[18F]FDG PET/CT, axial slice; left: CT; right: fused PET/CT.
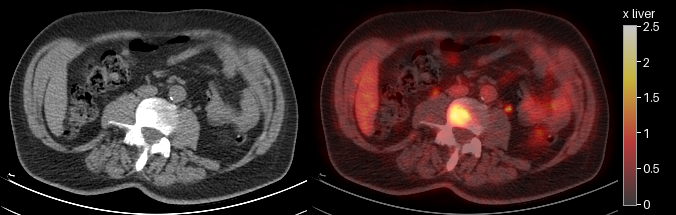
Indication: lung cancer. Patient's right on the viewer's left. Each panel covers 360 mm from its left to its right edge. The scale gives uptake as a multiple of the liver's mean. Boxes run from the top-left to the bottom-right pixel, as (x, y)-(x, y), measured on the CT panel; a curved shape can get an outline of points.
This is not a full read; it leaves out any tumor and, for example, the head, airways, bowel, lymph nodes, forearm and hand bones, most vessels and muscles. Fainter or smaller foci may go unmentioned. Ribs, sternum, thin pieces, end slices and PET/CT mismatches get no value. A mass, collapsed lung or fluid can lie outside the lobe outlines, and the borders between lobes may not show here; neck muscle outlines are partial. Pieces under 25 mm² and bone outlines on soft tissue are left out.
Abdominal level.
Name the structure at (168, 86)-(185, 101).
Aorta, mean uptake 0.7 times the liver's.
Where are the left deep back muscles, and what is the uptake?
At (148, 154)-(201, 185); mean uptake 0.4 times the liver's.
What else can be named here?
Right deep back muscles: (88, 138)-(134, 175); mean uptake 0.4 times the liver's
Liver: (44, 65)-(67, 135); mean uptake on this slice 0.9 times the whole liver's mean
Vertebrae (parts of two levels): (111, 100)-(173, 143) and (131, 136)-(141, 144) and (161, 138)-(169, 156) and (152, 144)-(162, 152) and (136, 153)-(146, 169)
Inferior vena cava: (137, 86)-(157, 96)
Right psoas: (103, 94)-(137, 125); mean uptake 0.4 times the liver's
Left psoas: (177, 110)-(197, 147); mean uptake 0.3 times the liver's